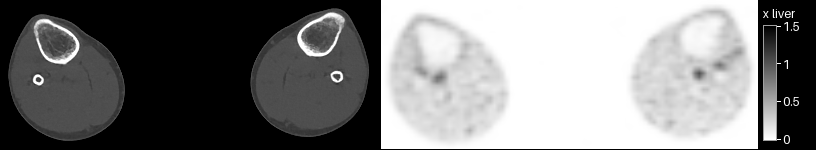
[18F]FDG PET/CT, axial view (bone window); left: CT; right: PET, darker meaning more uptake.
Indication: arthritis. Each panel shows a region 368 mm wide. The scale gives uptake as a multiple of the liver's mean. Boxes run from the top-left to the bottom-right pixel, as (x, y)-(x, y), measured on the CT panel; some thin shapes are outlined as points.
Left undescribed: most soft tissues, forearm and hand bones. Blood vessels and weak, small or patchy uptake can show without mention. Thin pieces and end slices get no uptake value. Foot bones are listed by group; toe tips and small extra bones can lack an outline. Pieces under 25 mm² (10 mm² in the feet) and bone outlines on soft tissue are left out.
The slice passes through the lower legs.
Left fibula at (331, 69)-(344, 82). Right fibula at (33, 74)-(44, 85). Left tibia (297, 11)-(345, 56): about 0.1 x liver. Right tibia (33, 17)-(79, 64): about 0.1 x liver.